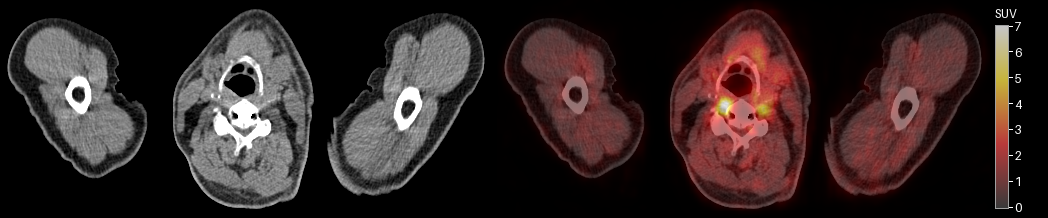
PET/CT with FDG, axial slice; left: CT; right: fused PET/CT.
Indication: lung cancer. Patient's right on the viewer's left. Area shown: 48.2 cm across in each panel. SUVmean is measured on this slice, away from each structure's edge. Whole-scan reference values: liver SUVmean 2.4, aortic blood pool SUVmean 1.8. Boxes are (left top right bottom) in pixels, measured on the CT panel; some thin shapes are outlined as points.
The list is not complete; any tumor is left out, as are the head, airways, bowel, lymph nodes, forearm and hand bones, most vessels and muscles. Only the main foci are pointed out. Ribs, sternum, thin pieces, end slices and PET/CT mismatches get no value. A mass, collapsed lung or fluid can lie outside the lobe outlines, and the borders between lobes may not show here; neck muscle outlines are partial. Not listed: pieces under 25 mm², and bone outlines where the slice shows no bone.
The slice passes through the middle of the neck.
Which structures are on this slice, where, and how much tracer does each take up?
Anatomy and uptake:
Left humerus: (394 86 421 130); SUVmean about 0.7
Right humerus: (66 76 90 114); SUVmean about 0.6
Cervical vertebrae (parts of two levels): (230 100 257 119) and outline 215,111 220,111 220,115 242,137 248,136 258,123 246,125 247,122 242,121 238,125 232,120 238,117 246,120 250,116 249,119 254,120 256,113 259,122 269,120 269,132 255,136 251,147 242,145 235,155 235,137 228,130 223,133 215,130 213,120 218,113
There is a focus of increased uptake in the middle of the neck, right of the midline, next to the spine (peak over SUV 7, where the scale ends), at (218 96 236 116). A focus of increased uptake lies in the middle of the neck, left of the midline, next to the spine, at (258 101 274 117); peak SUV 5.5 in this picture. A focus of increased uptake lies in the middle of the neck, left of the midline, in front of the spine, at (257 93 259 101); peak SUV 3.5 in this picture. At the edge of a vertebra, degenerative change or muscle can take up FDG; infection, inflammation or a tumor can look the same.